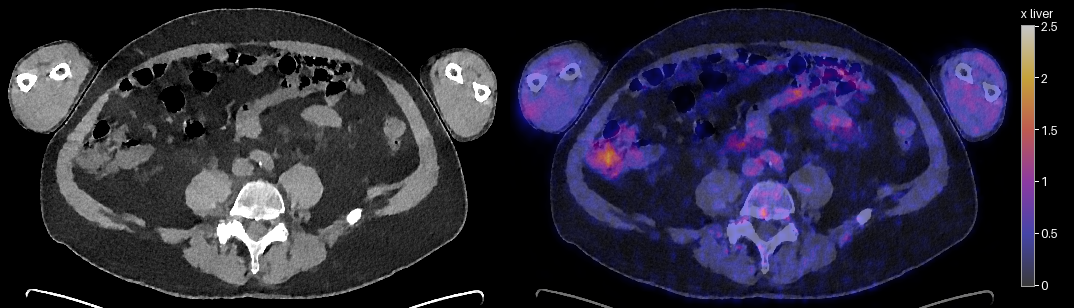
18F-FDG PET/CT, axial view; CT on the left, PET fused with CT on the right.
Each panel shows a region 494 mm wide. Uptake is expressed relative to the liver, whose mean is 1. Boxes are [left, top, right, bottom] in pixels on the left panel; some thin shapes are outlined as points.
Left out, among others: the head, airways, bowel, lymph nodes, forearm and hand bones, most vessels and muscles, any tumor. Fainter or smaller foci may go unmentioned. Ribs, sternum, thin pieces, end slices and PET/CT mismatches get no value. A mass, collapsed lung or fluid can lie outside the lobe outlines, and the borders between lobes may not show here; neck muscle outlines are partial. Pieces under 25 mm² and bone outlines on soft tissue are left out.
Level of the iliac crests.
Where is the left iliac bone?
At [339, 207, 364, 231].
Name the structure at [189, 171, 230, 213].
Right psoas muscle, about 0.3 x liver.
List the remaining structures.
Right common iliac artery: [249, 150, 267, 164]
Right paraspinal muscles: [186, 233, 247, 281]; about 0.4 x liver
Vertebrae (parts of two levels): [232, 182, 284, 220] and outline 233,224 237,224 253,242 261,241 275,228 283,232 283,241 272,241 258,255 257,272 252,272 252,258 240,238 232,235 222,241 and [216, 224, 232, 243] and [279, 224, 287, 234]; about 0.6 x liver
IVC: [233, 161, 249, 174]
Left common iliac artery: [263, 157, 273, 170]
Left paraspinal muscles: [263, 236, 323, 281]; about 0.3 x liver
Left psoas muscle: [283, 167, 319, 210]; about 0.3 x liver